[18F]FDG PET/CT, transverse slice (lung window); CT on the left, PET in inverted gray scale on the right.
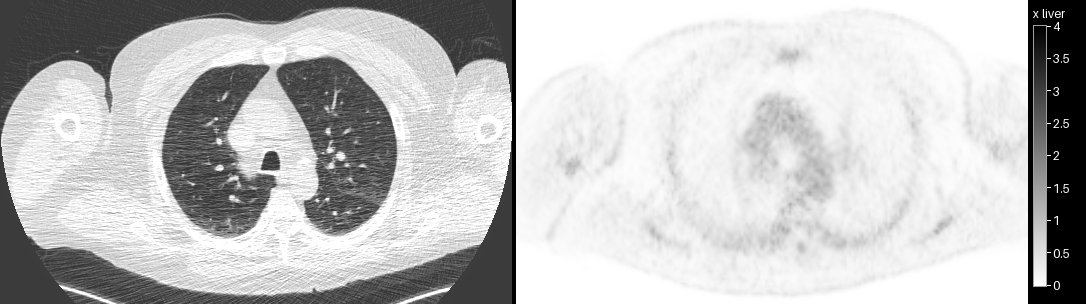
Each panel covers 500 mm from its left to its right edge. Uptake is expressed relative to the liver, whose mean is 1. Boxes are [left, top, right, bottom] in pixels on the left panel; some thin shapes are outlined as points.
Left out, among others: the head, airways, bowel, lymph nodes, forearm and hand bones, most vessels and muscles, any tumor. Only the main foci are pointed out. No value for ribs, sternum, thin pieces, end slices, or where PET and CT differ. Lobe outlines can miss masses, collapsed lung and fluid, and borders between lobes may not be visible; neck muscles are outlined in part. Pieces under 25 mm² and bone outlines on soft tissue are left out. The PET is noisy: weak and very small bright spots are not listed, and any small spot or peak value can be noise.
Thoracic level.
Outlined structures:
- Lower lobe of the left lung: [302, 185, 378, 234]; about 0.2 x liver
- Upper lobe of the left lung: [275, 59, 395, 205]; about 0.2 x liver
- Upper lobe of the right lung: [163, 66, 275, 236]; about 0.2 x liver
- Aorta: [244, 102, 287, 138] and [290, 157, 317, 198]; about 1.0 x liver
- Left paraspinal muscles: [289, 240, 319, 260]; about 0.3 x liver
- Right paraspinal muscles: [248, 240, 279, 260]; about 0.4 x liver
- Left humerus: [475, 116, 502, 143]; about 0.2 x liver
- Right humerus: [54, 112, 80, 141]; about 0.2 x liver
- Left scapula: [415, 211, 437, 235] and [393, 242, 407, 246]
- Right scapula: outline 136,221 144,225 157,243 168,247 178,247 178,249 170,250 137,235 130,229 130,225
- Sternum: [262, 47, 285, 62]
- Vertebrae (parts of two levels): [268, 190, 298, 217] and [266, 223, 279, 236] and [287, 223, 298, 233] and [252, 235, 265, 246] and [279, 237, 287, 260] and [303, 238, 311, 244]; about 0.8 x liver
- Right ribs: outline 155,154 158,155 160,168 162,169 163,179 166,184 165,193 169,204 158,187 155,177 153,166 and outline 264,213 267,216 265,227 244,247 214,248 190,235 196,233 210,239 230,240 253,229
- Left ribs: [391, 107, 403, 139] and outline 391,196 393,200 382,222 365,238 349,246 322,247 298,223 300,213 304,224 319,235 344,238 375,219